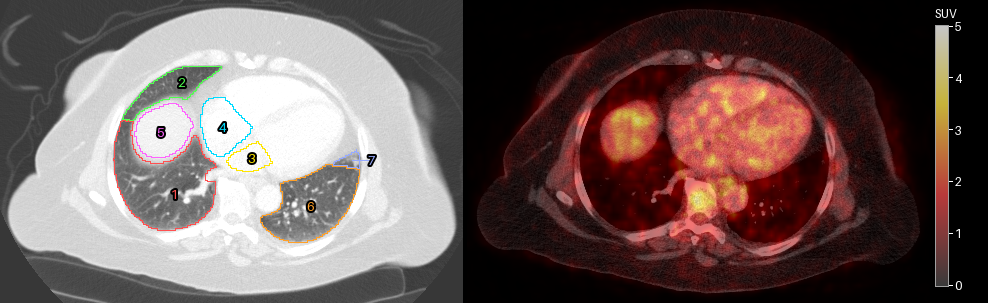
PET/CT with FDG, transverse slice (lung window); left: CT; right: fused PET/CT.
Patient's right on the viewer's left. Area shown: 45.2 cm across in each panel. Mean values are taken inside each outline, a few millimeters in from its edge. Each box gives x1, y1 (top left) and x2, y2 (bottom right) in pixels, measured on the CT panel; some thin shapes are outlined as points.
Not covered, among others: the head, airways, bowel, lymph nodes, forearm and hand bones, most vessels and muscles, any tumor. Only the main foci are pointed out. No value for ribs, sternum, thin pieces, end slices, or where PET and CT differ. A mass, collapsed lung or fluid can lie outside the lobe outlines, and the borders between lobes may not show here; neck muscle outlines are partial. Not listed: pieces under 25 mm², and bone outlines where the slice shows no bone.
Level of the lung bases and upper abdomen.
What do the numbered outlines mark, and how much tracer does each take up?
1: lower lobe of the right lung, mean SUV 0.8
2: middle lobe of the right lung, mean SUV 0.8
3: left atrium, mean SUV 2.2
4: right atrium, mean SUV 1.8
5: liver, mean SUV 2.6
6: lower lobe of the left lung, mean SUV 0.9
7: upper lobe of the left lung
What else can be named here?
Heart muscle: outline 320,95 332,101 341,112 344,128 338,145 329,156 304,173 290,176 276,173 273,164 296,163 319,151 333,136 336,117 329,108 316,103 266,127 258,137 254,134 254,124 266,112 288,101; mean SUV 1.9
Left ventricle: x1=257 y1=104 x2=335 y2=163; mean SUV 2.1
Right ventricle: x1=225 y1=75 x2=319 y2=125; mean SUV 2.0
Aorta: x1=256 y1=184 x2=281 y2=211; mean SUV 1.8
Left paraspinal muscles: x1=233 y1=235 x2=265 y2=256; mean SUV 1.0
Right paraspinal muscles: x1=186 y1=232 x2=222 y2=250; mean SUV 0.9
Right scapula: x1=90 y1=192 x2=104 y2=204
Sternum: x1=241 y1=59 x2=254 y2=67
Vertebrae (parts of two levels): x1=203 y1=181 x2=258 y2=242 and x1=225 y1=235 x2=230 y2=244; mean SUV 3.2
Right ribs: x1=108 y1=111 x2=122 y2=142 and x1=108 y1=174 x2=125 y2=216 and outline 206,221 208,221 207,224 196,234 172,240 160,237 163,234 173,234 174,232 193,228
Left ribs: x1=359 y1=128 x2=367 y2=159 and x1=350 y1=181 x2=366 y2=214 and outline 327,238 330,238 327,244 310,253 291,254 280,250 312,245